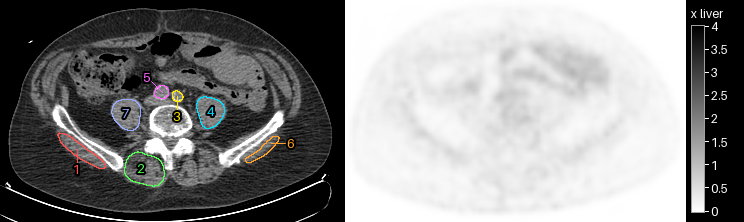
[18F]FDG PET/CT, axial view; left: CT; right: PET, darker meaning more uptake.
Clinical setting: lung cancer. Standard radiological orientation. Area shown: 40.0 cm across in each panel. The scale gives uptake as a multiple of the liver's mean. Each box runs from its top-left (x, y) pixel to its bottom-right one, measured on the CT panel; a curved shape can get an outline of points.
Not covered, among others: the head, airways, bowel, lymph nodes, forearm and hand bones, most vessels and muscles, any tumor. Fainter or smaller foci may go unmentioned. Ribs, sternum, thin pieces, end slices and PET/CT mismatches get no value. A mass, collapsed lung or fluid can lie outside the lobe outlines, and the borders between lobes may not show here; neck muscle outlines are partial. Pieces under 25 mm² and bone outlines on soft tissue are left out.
Level of the iliac crests.
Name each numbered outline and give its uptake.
1: right gluteus medius, about 0.3 x liver
2: right paraspinal muscles, about 0.3 x liver
3: left common iliac artery
4: left psoas muscle, about 0.3 x liver
5: right common iliac artery
6: left gluteus medius
7: right psoas muscle, about 0.3 x liver
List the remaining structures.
Left common iliac vein: (159, 99) to (170, 103)
Right common iliac vein: (147, 96) to (156, 104)
Left paraspinal muscles: (176, 153) to (219, 185); about 0.4 x liver
Left iliac bone: outline (278, 112) (282, 113) (282, 123) (274, 131) (243, 153) (237, 161) (230, 165) (220, 162) (220, 155) (257, 134); about 0.5 x liver
Right iliac bone: outline (58, 105) (65, 110) (80, 134) (120, 157) (122, 166) (118, 170) (113, 169) (56, 122) (53, 111); about 0.5 x liver
Vertebrae (parts of two levels): (150, 105) to (191, 136) and (145, 139) to (157, 151) and (181, 139) to (193, 152) and (151, 141) to (187, 169); about 0.6 x liver